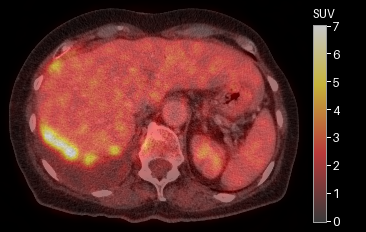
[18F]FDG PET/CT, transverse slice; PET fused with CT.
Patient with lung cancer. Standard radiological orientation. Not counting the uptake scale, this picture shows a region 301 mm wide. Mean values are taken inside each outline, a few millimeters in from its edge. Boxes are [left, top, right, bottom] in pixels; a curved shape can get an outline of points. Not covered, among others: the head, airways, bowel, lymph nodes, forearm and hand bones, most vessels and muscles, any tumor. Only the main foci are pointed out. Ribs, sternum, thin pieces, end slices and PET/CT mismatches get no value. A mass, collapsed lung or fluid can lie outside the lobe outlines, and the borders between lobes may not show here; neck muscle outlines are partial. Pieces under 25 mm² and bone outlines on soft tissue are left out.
Abdomen.
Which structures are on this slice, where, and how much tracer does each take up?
Structures:
Left kidney: [192, 135, 223, 176]
Liver: [36, 37, 262, 156]; SUVmean about 2.5 outside the focus
Spleen: [221, 111, 274, 187]; SUVmean about 2.3, similar to the liver
Stomach: [206, 80, 263, 116]; SUVmean about 2.0, below the liver
Aorta: [162, 100, 186, 125]; SUVmean about 1.9, below the liver
Inferior vena cava: [124, 91, 149, 111]; SUVmean about 2.2, similar to the liver
Left deep back muscles: [166, 183, 211, 208]; SUVmean about 1.1
Right deep back muscles: [112, 183, 154, 205]; SUVmean about 1.1
Vertebrae (parts of two levels): [139, 124, 183, 174] and outline 139,174 151,175 158,181 166,178 167,175 177,175 177,177 167,182 161,189 161,196 165,198 162,200 158,197 155,185 149,180 142,179; SUVmean about 2.5
Right ribs: [53, 44, 69, 57] and [33, 75, 41, 90] and [30, 115, 34, 131] and [42, 161, 58, 180] and [93, 191, 111, 196]
Left ribs: [244, 41, 255, 53] and [267, 77, 277, 90] and [276, 111, 282, 125] and [258, 163, 272, 185] and [213, 194, 232, 200]
A focus of increased uptake lies at the edge of the liver, at [110, 147, 118, 153]; peak SUV 4.9 in this picture.
There is also increased uptake at [41, 125, 78, 159], [84, 154, 94, 163] and [52, 61, 59, 69] (highest among them: peak over SUV 7, where the scale ends).